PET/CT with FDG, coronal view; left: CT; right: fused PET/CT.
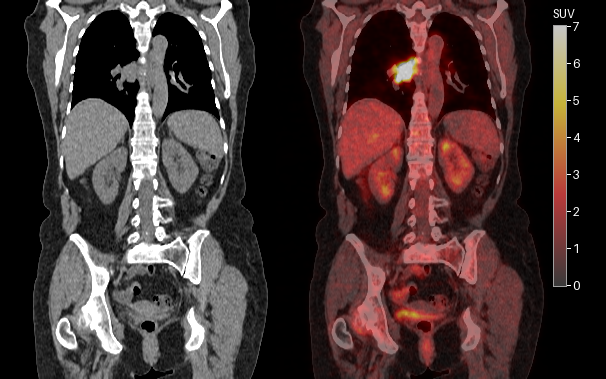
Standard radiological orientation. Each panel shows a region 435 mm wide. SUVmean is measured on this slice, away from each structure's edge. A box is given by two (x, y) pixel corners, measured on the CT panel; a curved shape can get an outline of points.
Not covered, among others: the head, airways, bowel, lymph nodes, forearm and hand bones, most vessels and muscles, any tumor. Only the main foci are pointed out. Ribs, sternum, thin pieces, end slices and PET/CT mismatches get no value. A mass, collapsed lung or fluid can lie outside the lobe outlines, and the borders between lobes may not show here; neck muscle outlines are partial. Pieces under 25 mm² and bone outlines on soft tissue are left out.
The plane lies in the middle of the trunk.
| Structure | Location | Uptake |
|---|---|---|
| right adrenal gland | (120, 137)-(123, 143) | - |
| left kidney | (162, 139)-(198, 192) | SUVmean about 2.5 |
| right kidney | (91, 146)-(126, 204) | SUVmean about 2.2 |
| liver | (63, 99)-(127, 179) | SUVmean about 2.1 |
| left lower lobe | (163, 58)-(217, 119) | SUVmean about 0.5 |
| right lower lobe | (71, 49)-(137, 125) | SUVmean about 0.5 |
| left upper lobe | (152, 13)-(205, 61) | SUVmean about 0.4 |
| right upper lobe | (75, 11)-(135, 72) | SUVmean about 0.4 |
| spleen | (167, 111)-(222, 157) | SUVmean about 1.6 |
| aorta | (152, 36)-(168, 117) | SUVmean about 1.3 |
| left deep back muscles | (148, 0)-(162, 7) | - |
| right deep back muscles | (122, 0)-(137, 7) | - |
| left gluteus maximus | (210, 266)-(245, 378) | SUVmean about 0.8 |
| right gluteus maximus | (68, 364)-(76, 374) | - |
| left gluteus medius | (202, 236)-(223, 286) | SUVmean about 0.9 |
| right gluteus medius | (51, 240)-(83, 318) | SUVmean about 0.7 |
| right gluteus minimus | outline (87, 274) (91, 285) (88, 299) (76, 314) (72, 314) (72, 311) (83, 295) | - |
| right psoas | (117, 180)-(130, 232) | SUVmean about 0.8 |
| right iliacus | (91, 250)-(107, 265) | - |
| left ilium | (183, 229)-(208, 282) | SUVmean about 1.6 |
| left hip bone | (185, 308)-(203, 350) | SUVmean about 1.0 |
| right ilium, acetabulum and ischium | outline (73, 233) (81, 236) (84, 240) (94, 264) (107, 270) (108, 279) (102, 295) (107, 308) (111, 333) (121, 345) (121, 350) (116, 354) (108, 352) (101, 346) (101, 341) (95, 330) (91, 329) (83, 312) (82, 308) (89, 301) (91, 294) (92, 276) (84, 255) (75, 242) (70, 239) | SUVmean about 1.4 |
| sacrum | (126, 238)-(187, 275) | SUVmean about 1.6 |
| right femur | (56, 317)-(75, 348) and (78, 311)-(89, 325) | SUVmean about 0.4 |
| left scapula | outline (222, 0) (226, 0) (230, 4) (230, 7) (226, 9) (216, 24) (220, 39) (221, 59) (228, 75) (228, 97) (224, 95) (226, 83) (219, 53) (219, 39) (212, 24) (202, 18) (212, 19) (221, 7) | SUVmean about 1.0 |
| right scapula | outline (49, 0) (60, 0) (58, 8) (63, 13) (72, 17) (77, 15) (77, 18) (67, 28) (63, 59) (57, 83) (56, 54) (62, 48) (66, 24) (60, 11) (47, 5) | SUVmean about 0.8 |
| vertebrae (parts of 15 levels) | (136, 2)-(148, 8) and (120, 4)-(137, 16) and (146, 6)-(163, 16) and (134, 23)-(149, 37) and (136, 36)-(149, 48) and (139, 49)-(146, 53) and (138, 92)-(146, 97) and (136, 96)-(149, 110) and (134, 111)-(154, 125) and (131, 126)-(156, 140) and (131, 143)-(155, 158) and (132, 159)-(155, 177) and (134, 180)-(138, 188) and (153, 180)-(156, 188) and (152, 195)-(172, 209) and (132, 199)-(137, 207) and (152, 210)-(170, 224) and (131, 214)-(138, 224) and (155, 227)-(168, 239) and (127, 233)-(138, 243) and (138, 242)-(146, 245) | SUVmean about 1.9 |
| right ribs | (87, 15)-(94, 22) and (130, 21)-(132, 25) and (78, 28)-(84, 37) and (73, 47)-(77, 55) and (71, 66)-(74, 72) and (68, 83)-(72, 91) and (67, 103)-(70, 113) and (62, 126)-(64, 138) and (61, 156)-(61, 166) | - |
| left ribs | (186, 17)-(196, 25) and (151, 21)-(154, 27) and (199, 32)-(204, 38) and (204, 45)-(209, 53) and (209, 62)-(213, 70) and (211, 79)-(214, 87) and (215, 99)-(218, 108) and (220, 118)-(223, 127) and (224, 143)-(226, 151) and (220, 174)-(223, 183) | - |
Increased uptake in or close to the left kidney lies at (167, 144)-(171, 149); peak SUV 4.7 in this picture.
Focal uptake in the chest, right of the midline, next to the right lower lobe, at (114, 56)-(141, 83): peak over SUV 7, where the scale ends.
There is also increased uptake at (133, 313)-(141, 316) and (125, 311)-(131, 314) (brightest of these: peak SUV 5.0 in this picture).